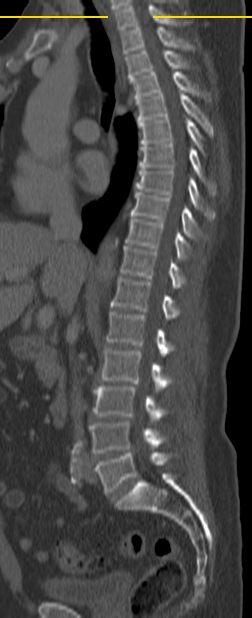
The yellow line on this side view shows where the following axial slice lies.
The line runs through the body of T1.
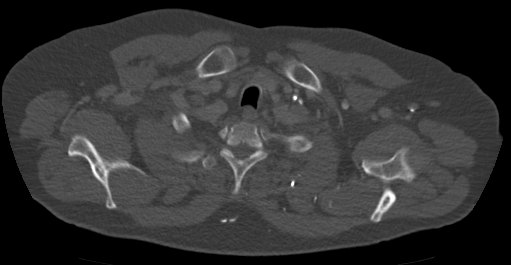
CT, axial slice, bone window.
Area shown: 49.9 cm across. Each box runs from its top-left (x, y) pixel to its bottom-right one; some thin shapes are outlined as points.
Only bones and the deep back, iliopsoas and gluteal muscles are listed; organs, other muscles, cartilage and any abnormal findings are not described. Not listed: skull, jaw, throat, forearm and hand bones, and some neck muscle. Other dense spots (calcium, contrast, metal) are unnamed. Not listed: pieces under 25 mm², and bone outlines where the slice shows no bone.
Labeled structures:
T1 vertebra: outline (240, 122) (256, 127) (262, 149) (268, 154) (243, 173) (239, 188) (234, 192) (234, 169) (220, 150) (230, 150) (235, 158) (243, 159) (258, 149) (247, 141) (229, 145) (231, 127)
Part of T2: (203, 156) to (214, 168)
Left 1st rib: (283, 136) to (311, 151) and (263, 132) to (269, 139)
Right 1st rib: (174, 113) to (190, 132)
Right 2nd rib: (177, 150) to (206, 162)
Left clavicle: (283, 60) to (321, 93)
Right clavicle: (194, 48) to (233, 78)
Left humerus: (414, 153) to (426, 170)
Left scapula: (362, 147) to (416, 221)
Right scapula: outline (74, 134) (84, 134) (103, 155) (117, 156) (131, 167) (117, 169) (109, 175) (115, 207) (106, 205) (106, 192) (93, 176) (88, 161) (68, 154)
Left deep back muscles: (246, 164) to (279, 200)
Right deep back muscles: (201, 163) to (231, 194)